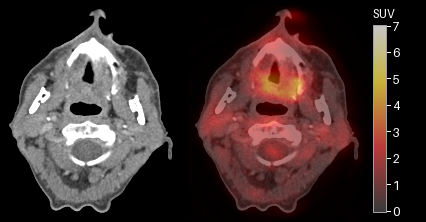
FDG PET/CT, transverse slice; CT on the left, PET fused with CT on the right.
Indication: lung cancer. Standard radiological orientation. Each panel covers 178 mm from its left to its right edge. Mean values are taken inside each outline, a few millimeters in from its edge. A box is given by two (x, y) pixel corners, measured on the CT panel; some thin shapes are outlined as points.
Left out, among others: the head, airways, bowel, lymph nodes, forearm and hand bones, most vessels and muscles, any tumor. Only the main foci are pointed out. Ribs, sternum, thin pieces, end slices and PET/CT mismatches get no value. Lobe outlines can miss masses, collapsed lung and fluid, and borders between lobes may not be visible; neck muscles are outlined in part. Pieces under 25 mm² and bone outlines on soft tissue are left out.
Level of the upper cervical spine.
Anatomy and uptake:
- Cervical vertebrae (parts of two levels): (63, 121)-(108, 143) and (106, 130)-(115, 145) and (86, 153)-(107, 165) and (72, 158)-(84, 165); SUVmean about 1.7
Focal uptake at the level of the upper neck, near the midline, in front of the spine, at (71, 72)-(117, 99): peak SUV 4.3 in this picture.